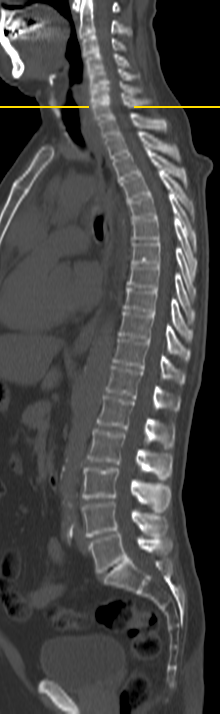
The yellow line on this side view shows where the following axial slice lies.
The line runs through the body of C7.
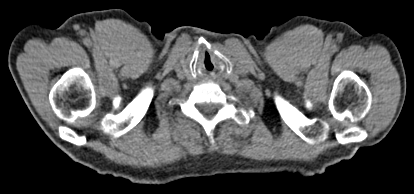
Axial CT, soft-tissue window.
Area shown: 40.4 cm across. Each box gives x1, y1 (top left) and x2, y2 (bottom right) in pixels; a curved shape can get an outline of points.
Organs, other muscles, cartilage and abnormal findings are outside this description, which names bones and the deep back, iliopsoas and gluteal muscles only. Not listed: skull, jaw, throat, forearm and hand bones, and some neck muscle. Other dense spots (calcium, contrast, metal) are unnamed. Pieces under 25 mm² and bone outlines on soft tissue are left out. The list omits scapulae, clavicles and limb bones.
The C7 vertebra is at outline 208,84 218,85 225,94 224,103 196,101 193,107 206,121 211,121 222,108 230,113 216,122 211,138 203,125 183,112 178,103 169,103 171,99 188,100 194,87. The part of T1 is at x1=225 y1=105 x2=248 y2=123. Left paraspinal muscles (part): x1=219 y1=124 x2=247 y2=148. Right paraspinal muscles (part): x1=173 y1=124 x2=205 y2=148.